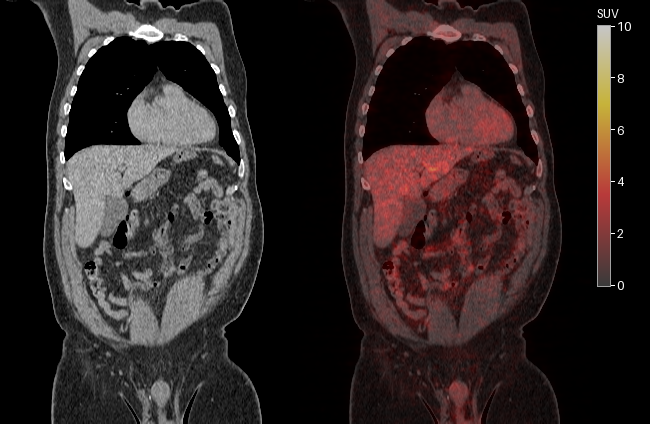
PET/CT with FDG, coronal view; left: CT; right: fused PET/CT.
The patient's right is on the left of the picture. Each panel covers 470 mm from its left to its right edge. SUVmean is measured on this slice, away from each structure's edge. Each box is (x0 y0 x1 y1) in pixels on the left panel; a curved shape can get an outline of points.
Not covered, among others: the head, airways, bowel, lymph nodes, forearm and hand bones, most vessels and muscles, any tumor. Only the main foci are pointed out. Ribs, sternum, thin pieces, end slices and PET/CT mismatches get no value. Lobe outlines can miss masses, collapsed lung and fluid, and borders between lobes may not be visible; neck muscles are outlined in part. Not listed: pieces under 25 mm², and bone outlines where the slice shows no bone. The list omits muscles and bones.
The plane lies in the front part of the trunk.
Gallbladder (100 197 126 234): SUVmean about 1.1. Liver, (66 144 177 247), SUVmean about 2.3. Left lower lobe: (235 159 239 162). Right lower lobe at (65 154 71 158). Right middle lobe (65 98 137 155): SUVmean about 0.2. Left upper lobe outline 161,41 184,41 203,54 205,61 215,75 217,89 222,96 222,102 228,113 230,130 237,146 238,158 231,157 218,142 220,140 220,126 215,114 179,83 167,78 157,65 156,58 149,45 160,43: SUVmean about 0.3. The right upper lobe is at (71 38 155 108), SUVmean about 0.3. The pancreas is at (150 189 156 194). Stomach, (140 169 170 196) and (173 150 194 162), SUVmean about 1.7. Myocardium, (176 103 216 143), SUVmean about 2.2. Right atrium, (126 94 153 142), SUVmean about 1.5. The left ventricle is at (190 113 212 138), SUVmean about 2.2. Right ventricle, (150 84 191 143), SUVmean about 1.5. Portal and splenic vein: (118 167 125 172).